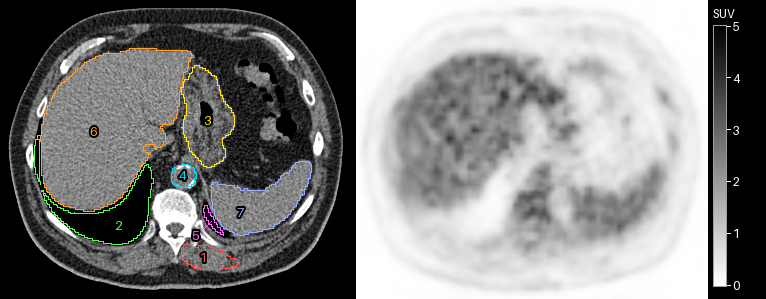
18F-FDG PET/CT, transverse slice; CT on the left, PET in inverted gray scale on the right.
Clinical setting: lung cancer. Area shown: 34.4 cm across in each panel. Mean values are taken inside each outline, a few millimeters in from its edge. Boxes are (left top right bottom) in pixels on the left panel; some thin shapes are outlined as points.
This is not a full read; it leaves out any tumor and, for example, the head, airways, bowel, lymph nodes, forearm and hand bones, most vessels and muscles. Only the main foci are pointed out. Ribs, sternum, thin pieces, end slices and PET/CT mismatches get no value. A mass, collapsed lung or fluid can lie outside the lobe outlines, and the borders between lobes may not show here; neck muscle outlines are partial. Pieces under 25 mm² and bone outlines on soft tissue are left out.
Lower chest and upper abdomen.
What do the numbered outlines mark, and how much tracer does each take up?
1: left deep back muscles, SUVmean 0.8
2: right lower lobe, SUVmean 0.3
3: stomach, SUVmean 1.6
4: aorta, SUVmean 2.2
5: left lower lobe
6: liver, SUVmean 2.4
7: spleen, SUVmean 2.3
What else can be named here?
Inferior vena cava: (144 145 154 152)
Right deep back muscles: (112 242 170 269); SUVmean 0.8
Vertebrae (parts of two levels): (153 188 196 237) and (163 236 183 253); SUVmean 2.8
Right ribs: (37 96 46 115) and (26 144 33 166) and (46 212 74 237) and (144 221 155 239)
Left ribs: (303 79 314 104) and (314 132 322 154) and (294 195 313 220) and (195 221 219 244)